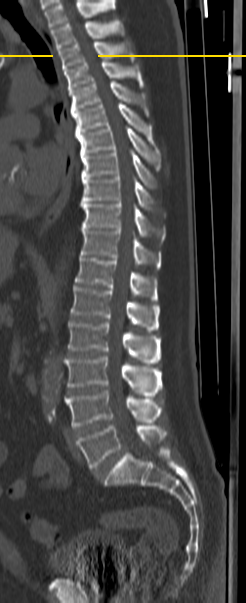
The yellow line on this side view shows where the following axial slice lies.
The line runs through the body of T3.
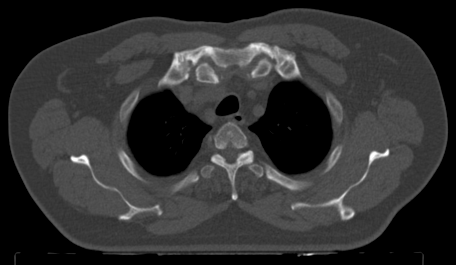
CT, axial slice, bone window.
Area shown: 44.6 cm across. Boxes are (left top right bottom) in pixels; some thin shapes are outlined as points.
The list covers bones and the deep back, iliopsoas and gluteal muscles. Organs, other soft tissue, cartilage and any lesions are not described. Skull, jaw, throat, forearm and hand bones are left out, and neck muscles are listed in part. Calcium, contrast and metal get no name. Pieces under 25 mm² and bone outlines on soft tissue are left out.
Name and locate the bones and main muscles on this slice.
T3 vertebra: (214 122 247 149) and outline 212,156 222,157 228,164 233,164 238,157 251,156 250,163 241,164 234,173 236,198 232,198 228,171 214,163. Part of T4 at (249 164 262 176) and (201 165 211 175) and (240 151 250 156). The left 1st rib is at (274 47 300 79). Left 2nd rib: (326 94 342 123). Left 3rd rib at (323 147 340 173). Left 4th rib: outline 263,164 292,182 304,184 297,189 284,186 267,176. The right 1st rib is at (158 53 187 87). The right 2nd rib is at (120 91 137 121). Right 3rd rib: (120 151 145 181). Right 4th rib at (175 171 198 187). The sternum is at (201 42 260 68). Left clavicle at (249 58 272 77). The right clavicle is at (194 62 219 83). Left scapula at outline 386,149 388,155 375,160 366,176 345,195 344,203 354,212 351,217 342,219 333,207 292,207 297,202 319,204 339,196 363,175 370,152. Right scapula at outline 82,154 87,156 100,182 117,189 135,206 159,205 161,212 145,211 127,219 120,218 128,209 120,195 99,185 85,165 70,159 73,155. Left deep back muscles at (238 170 267 196). The right deep back muscles are at (194 168 227 199).